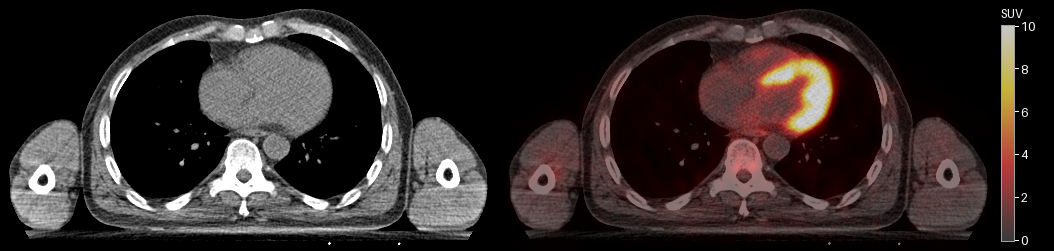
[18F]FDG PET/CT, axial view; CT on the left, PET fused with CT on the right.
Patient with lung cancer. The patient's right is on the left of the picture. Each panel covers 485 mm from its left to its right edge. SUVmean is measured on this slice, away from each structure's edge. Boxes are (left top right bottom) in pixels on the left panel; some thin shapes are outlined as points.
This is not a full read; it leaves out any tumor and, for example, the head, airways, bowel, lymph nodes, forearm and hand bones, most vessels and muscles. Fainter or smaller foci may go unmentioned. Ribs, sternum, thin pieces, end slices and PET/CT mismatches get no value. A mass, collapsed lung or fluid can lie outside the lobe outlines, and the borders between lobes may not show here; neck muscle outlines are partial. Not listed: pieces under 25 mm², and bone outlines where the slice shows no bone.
Chest.
[{"structure": "left lower lobe", "location": "(276 106 381 197)", "uptake": "SUVmean about 0.5"}, {"structure": "right lower lobe", "location": "(111 101 227 199)", "uptake": "SUVmean about 0.4"}, {"structure": "right middle lobe", "location": "(116 41 210 108)", "uptake": "SUVmean about 0.4"}, {"structure": "left upper lobe", "location": "outline 291,35 318,36 346,50 370,76 380,105 359,106 331,115 334,81 330,69 312,48 291,39", "uptake": "SUVmean about 0.5"}, {"structure": "myocardium", "location": "outline 302,60 318,61 327,67 332,76 333,95 323,119 309,128 293,131 285,121 304,120 319,108 324,99 325,83 321,73 304,68 280,82 268,83 258,91 256,86 270,73", "uptake": "SUVmean about 9.9"}, {"structure": "left atrium", "location": "(227 96 284 126)", "uptake": "SUVmean about 1.7"}, {"structure": "right atrium", "location": "(197 63 252 117)", "uptake": "SUVmean about 1.1"}, {"structure": "left ventricle", "location": "(257 69 324 122)", "uptake": "SUVmean about 5.0"}, {"structure": "right ventricle", "location": "(234 44 303 86)", "uptake": "SUVmean about 1.9"}, {"structure": "aorta", "location": "(262 133 290 160)", "uptake": "SUVmean about 0.9"}, {"structure": "left deep back muscles", "location": "(250 193 298 217)", "uptake": "SUVmean about 0.6"}, {"structure": "right deep back muscles", "location": "(188 192 238 217)", "uptake": "SUVmean about 0.7"}, {"structure": "left humerus", "location": "(436 159 458 187)", "uptake": "SUVmean about 0.5"}, {"structure": "right humerus", "location": "(29 164 54 194)", "uptake": "SUVmean about 0.7"}, {"structure": "sternum", "location": "(241 28 263 41)"}, {"structure": "vertebrae (parts of two levels)", "location": "(210 140 276 196) and (239 200 247 214)", "uptake": "SUVmean about 1.6"}, {"structure": "right ribs", "location": "(168 40 173 45) and (110 70 129 97) and (100 118 109 146) and (107 158 119 183) and (128 192 153 209) and (168 193 190 208)"}, {"structure": "left ribs", "location": "(324 29 347 49) and (374 76 386 105) and (382 126 390 152) and (367 161 380 185) and (338 190 358 206) and (302 193 326 208)"}]